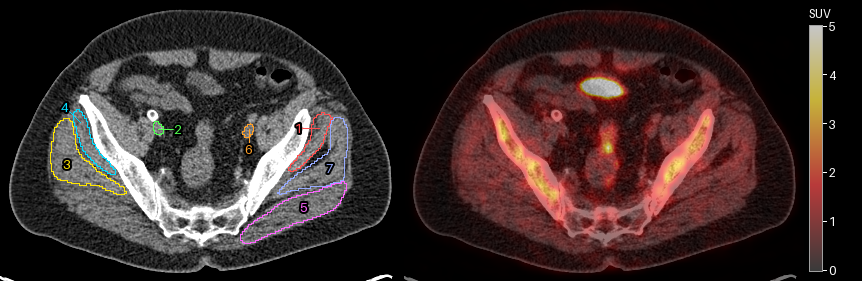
PET/CT with FDG, axial view; CT on the left, PET fused with CT on the right.
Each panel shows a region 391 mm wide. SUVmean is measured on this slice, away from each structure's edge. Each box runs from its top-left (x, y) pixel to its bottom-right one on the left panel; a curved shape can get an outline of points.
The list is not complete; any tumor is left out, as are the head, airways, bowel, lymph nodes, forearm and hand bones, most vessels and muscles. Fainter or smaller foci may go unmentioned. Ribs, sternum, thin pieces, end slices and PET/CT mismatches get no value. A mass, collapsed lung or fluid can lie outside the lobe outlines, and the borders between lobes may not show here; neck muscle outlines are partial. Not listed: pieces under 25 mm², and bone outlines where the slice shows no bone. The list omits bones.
Pelvic level.
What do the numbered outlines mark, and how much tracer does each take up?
1: left gluteus minimus, SUVmean 0.8
2: right iliac vein
3: right gluteus medius, SUVmean 0.9
4: right gluteus minimus, SUVmean 0.9
5: left gluteus maximus, SUVmean 0.7
6: left iliac vein
7: left gluteus medius, SUVmean 0.9
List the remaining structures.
Left iliac artery: (248, 114) to (256, 122)
Right iliac artery: (147, 109) to (156, 120)
Right gluteus maximus: (54, 184) to (164, 248); SUVmean 0.7
Left iliopsoas: (254, 91) to (313, 146); SUVmean 0.8
Right iliopsoas: (93, 97) to (150, 154); SUVmean 0.7
Further areas of uptake in the abdomen or pelvis: (178, 78) to (217, 96); peak above SUV 5, the top of the scale.